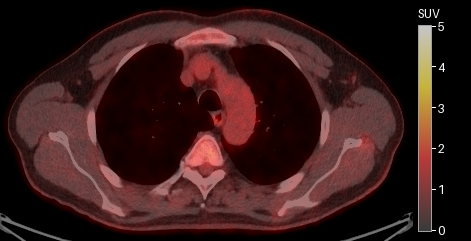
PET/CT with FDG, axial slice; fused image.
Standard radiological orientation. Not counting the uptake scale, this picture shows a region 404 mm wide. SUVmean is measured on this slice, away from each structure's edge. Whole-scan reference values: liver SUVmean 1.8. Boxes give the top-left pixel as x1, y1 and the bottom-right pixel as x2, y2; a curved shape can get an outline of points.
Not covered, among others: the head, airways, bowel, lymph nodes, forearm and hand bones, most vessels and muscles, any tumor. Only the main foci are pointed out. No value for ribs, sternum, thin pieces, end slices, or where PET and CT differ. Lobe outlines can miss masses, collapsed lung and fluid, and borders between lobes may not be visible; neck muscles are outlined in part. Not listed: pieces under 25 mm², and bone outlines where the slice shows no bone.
Thoracic level.
[{"structure": "upper lobe of the left lung", "location": "x1=223 y1=45 x2=320 y2=184", "uptake": "mean SUV 0.3, well below the liver"}, {"structure": "upper lobe of the right lung", "location": "x1=96 y1=45 x2=212 y2=184", "uptake": "mean SUV 0.3, well below the liver"}, {"structure": "aorta", "location": "x1=220 y1=77 x2=254 y2=144", "uptake": "mean SUV 1.4, below the liver"}, {"structure": "left paraspinal muscles", "location": "x1=209 y1=184 x2=242 y2=207", "uptake": "mean SUV 0.7"}, {"structure": "right paraspinal muscles", "location": "x1=169 y1=185 x2=199 y2=207", "uptake": "mean SUV 0.8"}, {"structure": "left scapula", "location": "outline 349,138 358,139 360,143 348,148 341,155 337,166 311,190 309,197 315,204 290,206 280,214 286,201 304,195 335,165 344,142"}, {"structure": "right scapula", "location": "outline 56,132 62,132 66,136 76,163 91,176 108,200 121,209 122,214 102,206 101,195 92,180 75,166 67,149 50,137 50,133"}, {"structure": "sternum", "location": "x1=180 y1=28 x2=234 y2=46"}, {"structure": "vertebra", "location": "x1=186 y1=135 x2=221 y2=165 and x1=186 y1=171 x2=223 y2=196", "uptake": "mean SUV 1.7"}, {"structure": "right ribs", "location": "x1=115 y1=47 x2=141 y2=72 and x1=88 y1=114 x2=95 y2=144 and x1=155 y1=163 x2=186 y2=193 and x1=102 y1=167 x2=121 y2=187"}, {"structure": "left ribs", "location": "x1=271 y1=43 x2=300 y2=70 and x1=320 y1=113 x2=328 y2=145 and x1=276 y1=175 x2=301 y2=192"}]